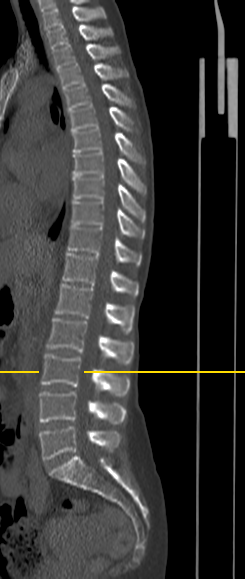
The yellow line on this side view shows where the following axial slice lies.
The line runs through the body of L3.
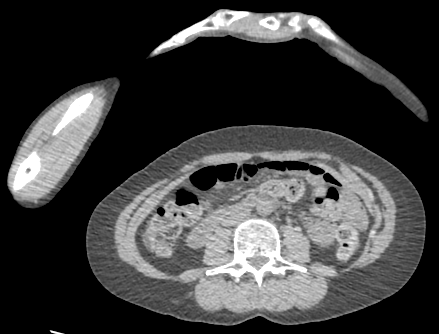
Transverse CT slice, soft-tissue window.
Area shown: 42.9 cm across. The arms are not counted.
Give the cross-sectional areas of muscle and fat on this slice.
Visceral fat: 75 cm²
Skeletal muscle: 119 cm², mean density 36 HU
Subcutaneous fat: 184 cm²